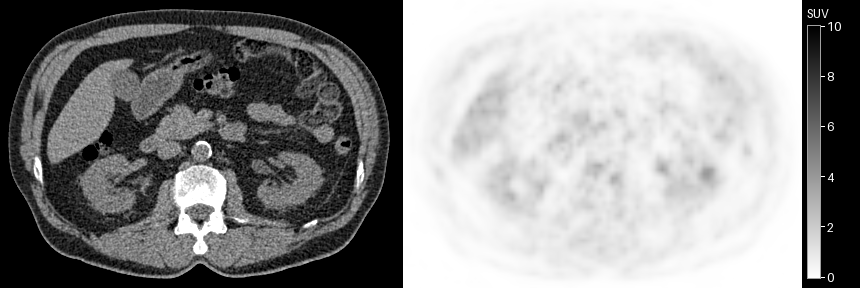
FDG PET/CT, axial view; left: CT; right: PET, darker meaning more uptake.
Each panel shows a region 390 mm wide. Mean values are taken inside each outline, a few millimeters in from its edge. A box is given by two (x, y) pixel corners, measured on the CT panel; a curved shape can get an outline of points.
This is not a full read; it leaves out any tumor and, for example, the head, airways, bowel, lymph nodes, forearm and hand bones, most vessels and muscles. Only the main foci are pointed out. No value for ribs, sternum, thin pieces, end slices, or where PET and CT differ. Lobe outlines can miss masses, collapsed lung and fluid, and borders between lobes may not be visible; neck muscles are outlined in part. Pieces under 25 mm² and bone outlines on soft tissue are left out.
The slice passes through the abdomen.
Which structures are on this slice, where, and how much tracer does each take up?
| Structure | Location | Uptake |
|---|---|---|
| gallbladder | (110, 69)-(138, 100) | SUVmean 1.0 |
| left kidney | (256, 153)-(321, 208) | SUVmean 2.0 |
| right kidney | (79, 155)-(135, 212) | SUVmean 1.8 |
| liver | (47, 58)-(134, 163) | SUVmean 1.9 |
| pancreas | (156, 102)-(206, 138) | SUVmean 1.8 |
| stomach | (145, 49)-(217, 98) | SUVmean 0.9 |
| aorta | (192, 141)-(211, 161) | SUVmean 0.9 |
| inferior vena cava | (158, 141)-(180, 158) | SUVmean 1.3 |
| left deep back muscles | (209, 226)-(286, 263) | SUVmean 0.8 |
| right deep back muscles | (105, 229)-(191, 265) | SUVmean 0.9 |
| left psoas | (225, 173)-(241, 211) | - |
| right psoas | (156, 182)-(169, 215) | SUVmean 0.8 |
| vertebrae (parts of two levels) | (176, 165)-(226, 232) and (175, 213)-(188, 234) and (185, 221)-(217, 252) | SUVmean 1.7 |
| right rib | (35, 159)-(41, 183) | - |
| left ribs | (356, 164)-(363, 186) and (304, 221)-(315, 226) | - |